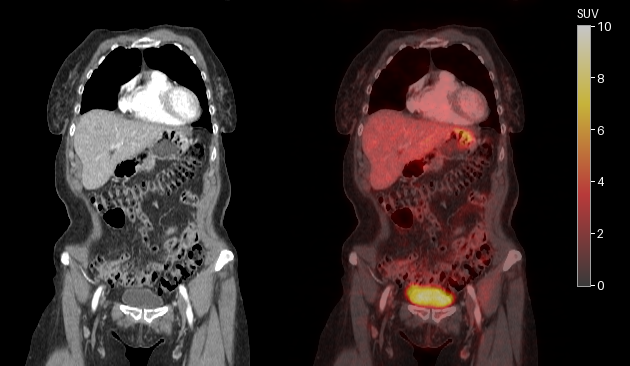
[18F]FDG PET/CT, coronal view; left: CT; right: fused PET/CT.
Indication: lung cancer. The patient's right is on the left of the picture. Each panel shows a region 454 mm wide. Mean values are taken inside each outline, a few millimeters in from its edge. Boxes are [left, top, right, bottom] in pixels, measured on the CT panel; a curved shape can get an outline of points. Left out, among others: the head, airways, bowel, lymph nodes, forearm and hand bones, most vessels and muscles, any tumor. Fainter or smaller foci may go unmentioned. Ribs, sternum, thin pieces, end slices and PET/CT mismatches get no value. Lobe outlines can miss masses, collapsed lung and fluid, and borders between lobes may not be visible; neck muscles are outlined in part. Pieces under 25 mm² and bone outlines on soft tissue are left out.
The plane lies in the front part of the trunk.
| Structure | Location | Uptake |
|---|---|---|
| bladder | [122, 289, 161, 307] | SUV up to 9.0 here |
| liver | [73, 111, 168, 189] | mean SUV 2.9 |
| lower lobe of the left lung | [194, 109, 211, 130] | - |
| middle lobe of the right lung | [80, 79, 124, 112] | mean SUV 0.4, well below the liver |
| upper lobe of the left lung | [144, 45, 206, 108] | mean SUV 0.5, well below the liver |
| upper lobe of the right lung | [92, 49, 140, 82] | mean SUV 0.6, well below the liver |
| pancreas | [149, 160, 154, 168] | - |
| stomach with its contents | [113, 130, 187, 177] | mean SUV 2.5; in or next to it: SUV up to 5.9 here |
| heart muscle | [161, 86, 199, 123] | mean SUV 1.6, below the liver |
| right atrium | [118, 96, 130, 110] and [120, 83, 131, 91] | mean SUV 1.9, below the liver |
| left ventricle | [171, 92, 195, 117] | mean SUV 2.2, below the liver |
| right ventricle | [130, 75, 180, 125] | mean SUV 2.4, below the liver |
| left external iliac or femoral artery | outline 180,285 185,287 185,292 187,293 192,313 191,318 186,316 186,300 180,292 | - |
| right external iliac or femoral artery | [92, 287, 101, 309] | - |
| left external iliac or femoral vein | [177, 295, 185, 316] | mean SUV 1.4, below the liver |
| portal or splenic vein | [110, 143, 121, 149] | - |
| pulmonary artery | [153, 73, 158, 74] | - |
| left iliopsoas muscle | [190, 261, 215, 314] | mean SUV 1.4 |
| right iliopsoas muscle | [76, 280, 88, 297] | - |
| left pubis | [144, 306, 166, 322] | mean SUV 1.7 |
| left iliac bone | [216, 250, 232, 269] | mean SUV 1.2 |
| right pubis | [120, 304, 140, 318] | mean SUV 1.7 |
| right iliac bone | [61, 253, 68, 264] | - |
| sternum | [134, 38, 157, 48] | - |
| right ribs | [112, 43, 117, 50] and [99, 56, 103, 65] and [87, 71, 91, 78] and [78, 86, 83, 93] and [75, 105, 79, 113] and [70, 126, 74, 136] | - |
| left ribs | [175, 43, 182, 50] and [189, 56, 194, 63] and [200, 73, 204, 80] and [206, 90, 209, 98] and [209, 107, 213, 113] and [212, 126, 216, 134] and [211, 150, 215, 160] | - |